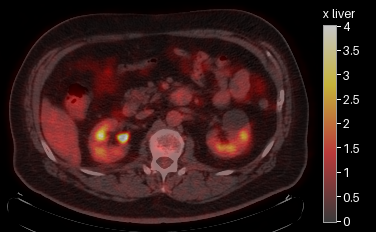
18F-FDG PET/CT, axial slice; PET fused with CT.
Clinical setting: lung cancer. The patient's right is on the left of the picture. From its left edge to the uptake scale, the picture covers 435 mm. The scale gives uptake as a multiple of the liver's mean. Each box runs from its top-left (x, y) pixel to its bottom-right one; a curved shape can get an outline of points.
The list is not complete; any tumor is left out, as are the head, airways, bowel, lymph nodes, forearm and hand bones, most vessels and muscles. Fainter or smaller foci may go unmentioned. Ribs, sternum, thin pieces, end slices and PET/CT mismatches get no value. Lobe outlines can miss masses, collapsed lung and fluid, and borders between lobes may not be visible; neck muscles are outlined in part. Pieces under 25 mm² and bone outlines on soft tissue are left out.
Abdomen.
The left kidney is at (206, 111) to (250, 157), mean uptake 1.1 times the liver's. The right kidney is at (88, 118) to (129, 162), mean uptake 1.6 times the liver's. The liver is at (41, 99) to (81, 164), here 1.1 times the whole liver's mean. Pancreas, (128, 86) to (155, 103) and (150, 93) to (159, 101), mean uptake 0.6 times the liver's. Aorta, (166, 111) to (182, 125), mean uptake 0.9 times the liver's. Inferior vena cava at (136, 111) to (150, 118). The left deep back muscles are at (168, 171) to (228, 200), mean uptake 0.3 times the liver's. Right deep back muscles, (94, 174) to (158, 197), mean uptake 0.4 times the liver's. Left psoas at (184, 141) to (191, 161). The right psoas is at (140, 143) to (145, 158). Vertebra, (143, 130) to (183, 179) and (178, 168) to (185, 174), mean uptake 0.9 times the liver's. Right ribs: (42, 141) to (54, 161) and (81, 169) to (101, 175). Left ribs: (277, 95) to (283, 110) and (262, 142) to (273, 156) and (217, 170) to (232, 174).
Increased uptake in or close to the left kidney lies at (218, 145) to (234, 150) and (240, 132) to (246, 139); highest among them: peak uptake 2.6 times the liver's mean. On PET there is increased uptake at (95, 126) to (106, 140), (96, 149) to (102, 153) and (117, 133) to (128, 142), in or next to the right kidney (highest among them: peak above 4 times the liver's mean, the top of the scale).